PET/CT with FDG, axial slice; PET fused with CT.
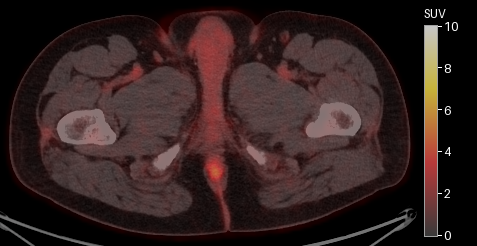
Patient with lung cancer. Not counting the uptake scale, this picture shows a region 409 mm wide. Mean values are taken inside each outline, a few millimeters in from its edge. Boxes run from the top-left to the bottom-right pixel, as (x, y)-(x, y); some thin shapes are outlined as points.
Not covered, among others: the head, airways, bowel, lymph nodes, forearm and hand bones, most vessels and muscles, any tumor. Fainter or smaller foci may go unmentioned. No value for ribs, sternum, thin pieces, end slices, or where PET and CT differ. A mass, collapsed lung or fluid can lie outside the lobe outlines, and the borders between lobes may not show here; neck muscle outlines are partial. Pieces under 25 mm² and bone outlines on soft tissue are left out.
Pelvis.
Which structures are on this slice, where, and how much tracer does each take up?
Left gluteus maximus (262, 147)-(377, 206): mean SUV 0.6. Right gluteus maximus, (46, 150)-(188, 214), mean SUV 0.5. Right iliopsoas muscle: (102, 95)-(111, 110). Left ischiopubic ramus and ischium at (246, 145)-(265, 164). The right ischiopubic ramus and ischium are at (155, 145)-(179, 168). The left femur is at (306, 102)-(360, 137), mean SUV 0.8. Right femur, (57, 109)-(115, 144), mean SUV 0.8.